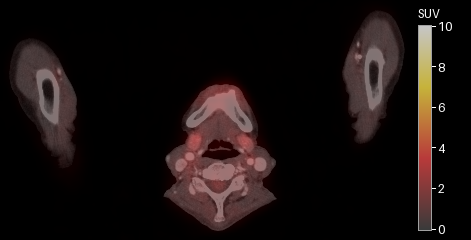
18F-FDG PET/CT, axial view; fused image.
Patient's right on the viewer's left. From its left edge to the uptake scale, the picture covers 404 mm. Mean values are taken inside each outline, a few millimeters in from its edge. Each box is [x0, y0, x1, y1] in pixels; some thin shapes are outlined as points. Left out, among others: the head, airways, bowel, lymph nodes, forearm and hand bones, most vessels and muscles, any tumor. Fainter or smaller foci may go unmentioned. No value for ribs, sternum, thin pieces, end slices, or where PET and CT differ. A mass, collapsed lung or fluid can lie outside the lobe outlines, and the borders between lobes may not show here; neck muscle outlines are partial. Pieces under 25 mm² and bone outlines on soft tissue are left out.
Level of the middle cervical spine.
Outlined structures:
Left humerus: [365, 47, 382, 109]; mean SUV 0.3
Right humerus: [36, 68, 58, 122]; mean SUV 0.3
Cervical vertebrae (parts of two levels): [204, 161, 234, 176] and [202, 169, 234, 179] and outline 239,175 243,175 241,180 244,185 230,191 224,198 221,220 215,220 218,206 209,193 190,191 195,177 203,181 211,192 221,194 227,190 233,178